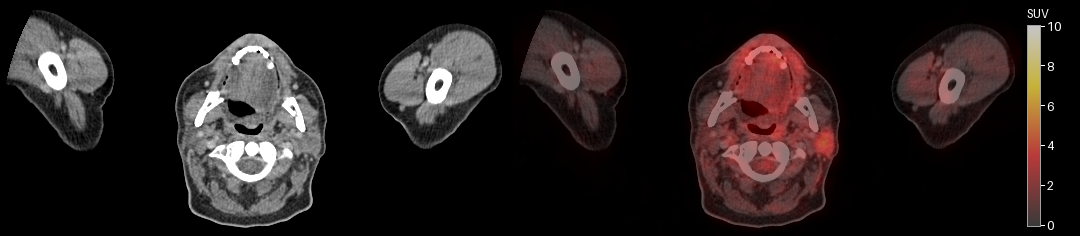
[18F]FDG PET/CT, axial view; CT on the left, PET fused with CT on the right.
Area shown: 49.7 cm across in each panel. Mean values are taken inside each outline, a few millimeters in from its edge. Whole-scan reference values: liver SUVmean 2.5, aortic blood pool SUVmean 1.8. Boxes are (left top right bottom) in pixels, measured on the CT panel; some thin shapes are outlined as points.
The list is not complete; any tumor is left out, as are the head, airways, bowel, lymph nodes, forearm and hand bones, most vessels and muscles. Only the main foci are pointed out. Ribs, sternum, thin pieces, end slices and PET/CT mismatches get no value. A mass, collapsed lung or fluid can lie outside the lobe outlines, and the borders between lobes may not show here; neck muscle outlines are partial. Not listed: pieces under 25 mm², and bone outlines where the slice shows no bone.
Level of the upper cervical spine.
| Structure | Location | Uptake |
|---|---|---|
| left humerus | (426 68 451 103) | SUVmean 0.9 |
| right humerus | (38 51 66 89) | SUVmean 0.5 |
| cervical vertebrae (parts of two levels) | outline 232,142 243,142 234,166 249,176 258,175 269,166 261,154 262,142 269,142 275,149 275,158 268,174 254,181 241,180 230,171 225,161 210,155 216,147 226,147 and (245 144 257 155) and (282 150 292 157) | SUVmean 1.1 |
Focal uptake at the level of the upper neck, far left of the midline, at (304 133 318 150): peak SUV 4.5 in this picture. A focus of increased uptake lies at the level of the upper neck, over 4 cm in front of the spine, at (230 49 236 58); peak SUV 3.8 in this picture.